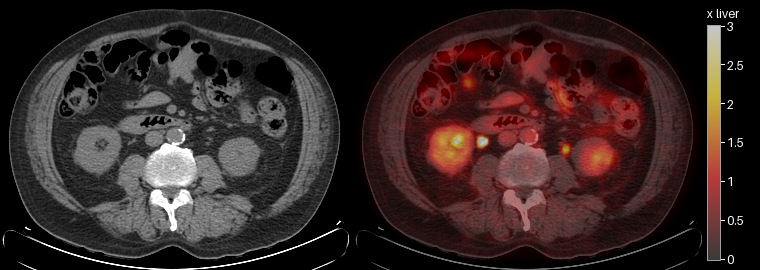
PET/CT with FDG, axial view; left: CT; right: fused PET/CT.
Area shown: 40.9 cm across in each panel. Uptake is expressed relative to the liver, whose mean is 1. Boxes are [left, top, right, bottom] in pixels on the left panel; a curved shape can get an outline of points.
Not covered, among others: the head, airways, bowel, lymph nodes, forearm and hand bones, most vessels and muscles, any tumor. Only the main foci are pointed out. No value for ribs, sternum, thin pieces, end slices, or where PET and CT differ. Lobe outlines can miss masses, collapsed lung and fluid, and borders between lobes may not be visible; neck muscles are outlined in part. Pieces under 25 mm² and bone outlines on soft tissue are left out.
Abdominal level.
On this slice:
- Left kidney: [219, 137, 260, 176]; mean uptake 1.1 times the liver's
- Right kidney: [74, 126, 120, 172]; mean uptake 1.5 times the liver's
- Aorta: [166, 128, 184, 142]; mean uptake 1.0 times the liver's
- Inferior vena cava: [144, 131, 163, 145]; mean uptake 0.8 times the liver's
- Left deep back muscles: [178, 200, 240, 239]; mean uptake 0.3 times the liver's
- Right deep back muscles: [102, 203, 166, 237]; mean uptake 0.3 times the liver's
- Left psoas: [197, 156, 221, 190]; mean uptake 0.3 times the liver's
- Right psoas: [119, 156, 142, 194]; mean uptake 0.4 times the liver's
- Vertebrae (parts of two levels): [152, 145, 194, 168] and [180, 179, 187, 184] and [180, 189, 192, 203] and [150, 190, 160, 203] and outline 160,195 170,205 178,196 185,200 184,204 173,210 176,224 173,230 170,227 171,222 167,211 155,202
On PET there is increased uptake at [210, 147, 215, 151], in or next to the left kidney (peak uptake 2.4 times the liver's mean). On PET there is increased uptake at [99, 135, 108, 146], in or next to the right kidney (peak above 3 times the liver's mean, the top of the scale).
There is also increased uptake at [124, 137, 134, 146] (peak above 3 times the liver's mean, the top of the scale).